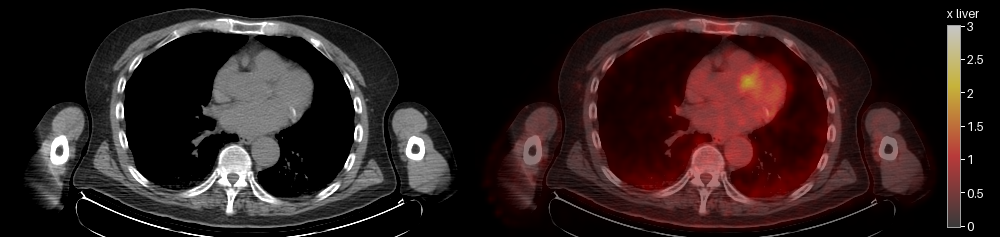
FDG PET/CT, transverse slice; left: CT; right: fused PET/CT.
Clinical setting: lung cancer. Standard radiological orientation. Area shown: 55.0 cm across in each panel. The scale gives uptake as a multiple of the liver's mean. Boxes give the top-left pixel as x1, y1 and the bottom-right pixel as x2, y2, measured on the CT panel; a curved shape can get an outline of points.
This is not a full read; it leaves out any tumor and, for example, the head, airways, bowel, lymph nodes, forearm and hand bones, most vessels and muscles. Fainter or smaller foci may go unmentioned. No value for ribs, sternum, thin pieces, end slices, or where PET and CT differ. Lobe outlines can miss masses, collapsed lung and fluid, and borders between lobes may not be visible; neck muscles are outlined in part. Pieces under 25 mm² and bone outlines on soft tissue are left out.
Thoracic level.
The left lower lobe is at x1=258 y1=129 x2=344 y2=195, mean uptake 0.5 times the liver's. The right lower lobe is at x1=128 y1=121 x2=235 y2=181, mean uptake 0.3 times the liver's. Right middle lobe, outline 242,42 212,75 209,100 205,105 200,105 201,113 210,120 209,123 200,128 169,129 161,122 138,122 131,125 126,133 128,126 125,115 129,116 138,107 154,101 158,94 172,84 197,73 217,51, mean uptake 0.3 times the liver's. Left upper lobe, outline 258,35 301,38 337,68 348,89 353,107 352,142 346,158 334,156 315,143 293,134 296,127 303,134 310,128 323,128 320,122 311,117 315,98 323,88 316,88 314,77 303,63 258,40, mean uptake 0.4 times the liver's. Right upper lobe, outline 202,33 244,35 247,38 246,41 231,43 217,50 197,72 172,83 158,93 154,100 138,106 129,115 125,114 126,84 140,62 175,39, mean uptake 0.2 times the liver's. Myocardium, x1=267 y1=67 x2=315 y2=121, mean uptake 1.6 times the liver's. Left atrium x1=222 y1=100 x2=283 y2=134: mean uptake 0.8 times the liver's. Right atrium, x1=211 y1=59 x2=235 y2=100, mean uptake 0.7 times the liver's. The left ventricle is at x1=265 y1=77 x2=303 y2=115. Right ventricle, x1=243 y1=48 x2=286 y2=80, mean uptake 0.7 times the liver's. Aorta, x1=252 y1=137 x2=279 y2=168 and x1=231 y1=75 x2=259 y2=99, mean uptake 0.8 times the liver's. Left deep back muscles, x1=235 y1=193 x2=269 y2=214, mean uptake 0.4 times the liver's. Right deep back muscles, x1=194 y1=190 x2=225 y2=208, mean uptake 0.4 times the liver's. Left humerus x1=406 y1=137 x2=424 y2=160: mean uptake 0.2 times the liver's. Right humerus, x1=50 y1=136 x2=68 y2=164, mean uptake 0.2 times the liver's. Sternum: x1=228 y1=20 x2=266 y2=33. Vertebrae (parts of two levels) at x1=218 y1=145 x2=250 y2=185 and x1=226 y1=189 x2=238 y2=212. The right ribs are at x1=159 y1=39 x2=171 y2=45 and x1=129 y1=56 x2=140 y2=70 and x1=118 y1=78 x2=124 y2=91 and x1=116 y1=103 x2=123 y2=118 and x1=119 y1=132 x2=127 y2=147 and x1=129 y1=167 x2=147 y2=186 and outline 216,170 218,176 209,187 194,195 188,194 189,191 207,181. The left ribs are at x1=344 y1=74 x2=353 y2=89 and x1=354 y1=98 x2=361 y2=112 and x1=354 y1=125 x2=361 y2=141 and x1=345 y1=154 x2=354 y2=170 and outline 251,173 256,184 274,199 273,202 263,200 256,195 248,180 248,176 and x1=317 y1=183 x2=339 y2=199.